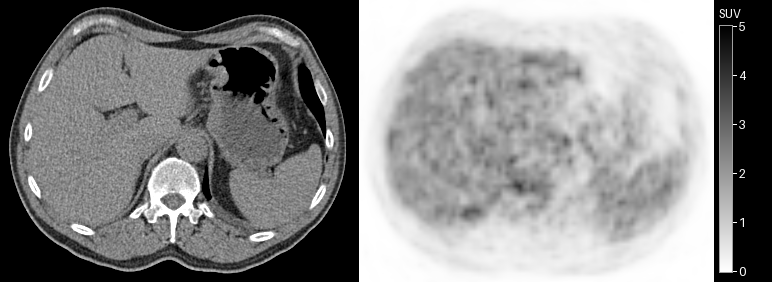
[18F]FDG PET/CT, transverse slice; left: CT; right: PET, darker meaning more uptake.
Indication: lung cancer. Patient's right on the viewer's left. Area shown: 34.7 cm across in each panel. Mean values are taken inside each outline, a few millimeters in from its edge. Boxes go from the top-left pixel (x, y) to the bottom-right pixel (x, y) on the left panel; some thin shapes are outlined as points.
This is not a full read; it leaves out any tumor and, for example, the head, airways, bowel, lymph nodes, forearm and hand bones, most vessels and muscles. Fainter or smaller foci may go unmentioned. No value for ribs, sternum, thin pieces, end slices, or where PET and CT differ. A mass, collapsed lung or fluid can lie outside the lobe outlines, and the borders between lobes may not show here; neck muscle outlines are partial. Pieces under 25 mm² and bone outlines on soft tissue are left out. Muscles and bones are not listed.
Lower chest and upper abdomen.
[{"structure": "liver", "location": "(29, 36) to (217, 224)", "uptake": "SUVmean 1.9"}, {"structure": "left lower lobe", "location": "outline (303, 68) (310, 74) (314, 93) (321, 103) (324, 132) (303, 95) (300, 79) and (204, 178) to (207, 195)"}, {"structure": "spleen", "location": "(229, 143) to (321, 227)", "uptake": "SUVmean 1.9"}, {"structure": "stomach", "location": "(205, 46) to (288, 168)", "uptake": "SUVmean 1.1"}, {"structure": "aorta", "location": "(175, 133) to (207, 161)", "uptake": "SUVmean 1.9"}, {"structure": "inferior vena cava", "location": "(135, 136) to (162, 158)", "uptake": "SUVmean 1.9"}, {"structure": "portal and splenic vein", "location": "(109, 109) to (137, 125)", "uptake": "SUVmean 1.4"}]